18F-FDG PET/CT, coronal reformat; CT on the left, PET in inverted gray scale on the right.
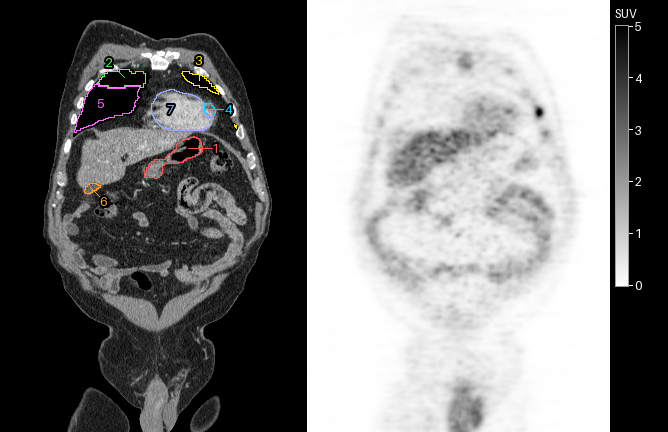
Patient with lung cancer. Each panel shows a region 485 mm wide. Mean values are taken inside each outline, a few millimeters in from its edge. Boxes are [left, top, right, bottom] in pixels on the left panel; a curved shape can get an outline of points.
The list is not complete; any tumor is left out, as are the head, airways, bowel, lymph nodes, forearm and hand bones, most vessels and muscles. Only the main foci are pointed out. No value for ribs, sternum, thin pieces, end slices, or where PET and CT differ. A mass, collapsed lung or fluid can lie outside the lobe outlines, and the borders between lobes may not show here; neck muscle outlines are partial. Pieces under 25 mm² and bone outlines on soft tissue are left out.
The plane lies in the front part of the trunk.
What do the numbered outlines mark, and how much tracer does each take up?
1: stomach, SUVmean 0.9, well below the liver
2: right upper lobe, SUVmean 0.4, well below the liver
3: left upper lobe
4: myocardium
5: right middle lobe, SUVmean 0.4, well below the liver
6: gallbladder, SUVmean 1.2, below the liver
7: right ventricle, SUVmean 1.4, below the liver
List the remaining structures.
Liver: [76, 128, 188, 187]; SUVmean 2.4
Sternum: [150, 51, 168, 68]
Right ribs: [99, 65, 117, 72] and [85, 80, 92, 89] and [77, 97, 82, 107] and [71, 114, 76, 122] and [64, 139, 70, 151]
Left ribs: [195, 66, 208, 75] and [216, 84, 223, 94] and [231, 103, 235, 115] and [237, 124, 243, 137] and [248, 153, 254, 168]
A focus of increased uptake lies at the edge of a left rib, at [229, 108, 234, 115]; peak above SUV 5, the top of the scale.